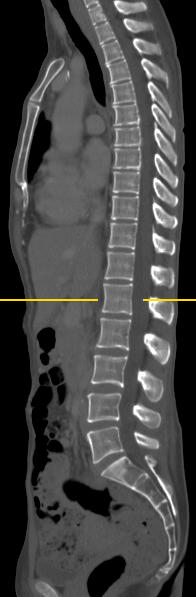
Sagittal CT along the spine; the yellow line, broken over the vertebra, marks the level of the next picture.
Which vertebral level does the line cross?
The line runs through the body of L1.
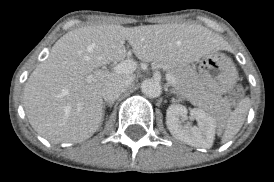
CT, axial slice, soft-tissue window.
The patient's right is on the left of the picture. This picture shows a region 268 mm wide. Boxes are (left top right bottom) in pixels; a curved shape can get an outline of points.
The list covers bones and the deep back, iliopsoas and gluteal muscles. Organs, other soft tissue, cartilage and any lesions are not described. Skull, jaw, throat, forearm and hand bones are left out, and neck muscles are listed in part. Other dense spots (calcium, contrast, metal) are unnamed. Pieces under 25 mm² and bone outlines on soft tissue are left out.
Structures:
L1 vertebra: outline 131,96 141,96 150,104 153,134 170,143 139,146 133,159 133,149 129,145 121,140 107,140 119,128 120,106
Left 8th rib: (236 53 244 63)
Left 9th rib: (249 75 254 84)
Left 10th rib: (247 109 253 121)
Left 11th rib: (220 142 230 149)
Right 8th rib: (39 49 48 59)
Right 9th rib: (20 71 27 81)
Right 10th rib: (19 106 23 117)
Right 11th rib: (39 136 49 145)
Left deep back muscles: (137 146 196 169)
Right deep back muscles: (73 144 129 166)
Left psoas: (157 115 161 128)
Right psoas: (108 118 112 126)